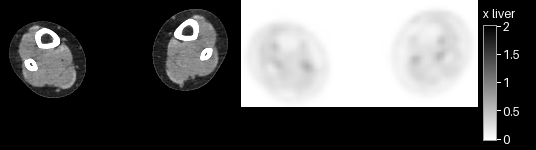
PET/CT with FDG, transverse slice; left: CT; right: PET, darker meaning more uptake.
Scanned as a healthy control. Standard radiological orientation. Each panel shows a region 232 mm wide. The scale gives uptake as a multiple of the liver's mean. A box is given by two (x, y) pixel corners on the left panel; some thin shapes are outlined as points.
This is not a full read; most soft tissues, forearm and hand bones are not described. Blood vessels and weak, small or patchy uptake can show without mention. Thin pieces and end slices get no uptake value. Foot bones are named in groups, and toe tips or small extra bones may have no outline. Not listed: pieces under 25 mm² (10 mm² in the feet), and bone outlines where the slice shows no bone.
Lower legs.
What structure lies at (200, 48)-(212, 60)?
Left fibula.
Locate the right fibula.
At (25, 58)-(37, 71).
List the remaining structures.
Left tibia: (174, 19)-(198, 40); mean uptake 0.1 times the liver's
Right tibia: (35, 28)-(59, 48); mean uptake 0.1 times the liver's